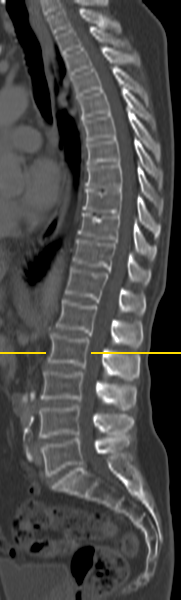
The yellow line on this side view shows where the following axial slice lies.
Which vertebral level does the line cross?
The line runs through the body of L2.
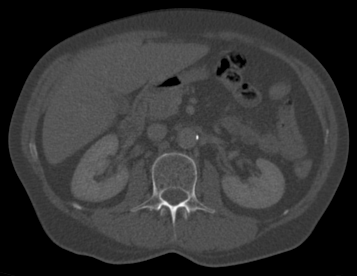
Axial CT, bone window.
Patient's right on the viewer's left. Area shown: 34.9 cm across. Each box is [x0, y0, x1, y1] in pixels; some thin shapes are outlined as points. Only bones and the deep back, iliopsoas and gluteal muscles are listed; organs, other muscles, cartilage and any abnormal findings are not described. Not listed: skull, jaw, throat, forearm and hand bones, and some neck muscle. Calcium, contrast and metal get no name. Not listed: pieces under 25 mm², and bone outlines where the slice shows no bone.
[{"structure": "L2 vertebra", "location": "outline 166,153 186,154 194,160 197,171 195,198 214,212 201,209 187,212 185,207 178,207 173,226 172,213 166,205 158,209 142,207 132,210 153,195 152,165 156,157"}, {"structure": "right 11th rib", "location": "[30, 143, 37, 156]"}, {"structure": "right 12th rib", "location": "[73, 203, 80, 209]"}, {"structure": "left deep back muscles", "location": "[179, 214, 251, 250]"}, {"structure": "right deep back muscles", "location": "[96, 213, 169, 246]"}, {"structure": "left psoas", "location": "[201, 162, 220, 204]"}, {"structure": "right psoas", "location": "[127, 162, 146, 201]"}]